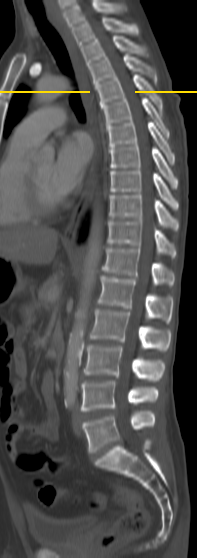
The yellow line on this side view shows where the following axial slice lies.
The line crosses the T5 vertebral body.
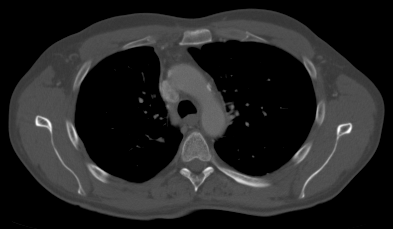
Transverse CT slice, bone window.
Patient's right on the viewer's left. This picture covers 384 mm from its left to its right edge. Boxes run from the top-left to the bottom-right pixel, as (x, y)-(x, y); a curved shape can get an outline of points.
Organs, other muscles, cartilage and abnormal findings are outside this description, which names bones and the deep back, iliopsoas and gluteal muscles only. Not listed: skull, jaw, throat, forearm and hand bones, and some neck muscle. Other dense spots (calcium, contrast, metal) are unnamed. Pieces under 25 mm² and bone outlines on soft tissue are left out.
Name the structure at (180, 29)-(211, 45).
Sternum.
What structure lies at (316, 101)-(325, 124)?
Left rib 4.
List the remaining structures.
Right rib 3: (73, 61)-(89, 89)
Left rib 6: outline (212, 157) (219, 165) (231, 171) (250, 178) (261, 179) (268, 184) (252, 186) (241, 183) (213, 164)
Right paraspinal muscles: (156, 178)-(191, 198)
Right rib 4: (67, 121)-(77, 149)
Part of T6: (202, 167)-(211, 172)
Left rib 5: (293, 144)-(311, 164)
Left scapula: outline (347, 122) (352, 125) (350, 132) (338, 139) (331, 157) (307, 183) (304, 195) (301, 197) (300, 193) (307, 178) (323, 164) (331, 153) (335, 144) (337, 126)
Left rib 3: (304, 58)-(315, 78)
Right rib 5: (88, 164)-(107, 181)
T5: (181, 132)-(211, 161) and (179, 169)-(212, 191)
Right rib 2: (122, 38)-(148, 49)
Left paraspinal muscles: (202, 178)-(237, 197)
Right scapula: outline (37, 115) (51, 122) (54, 146) (64, 163) (77, 176) (83, 193) (78, 192) (76, 178) (58, 158) (51, 143) (49, 131) (35, 124)
Left rib 2: (244, 32)-(266, 41)